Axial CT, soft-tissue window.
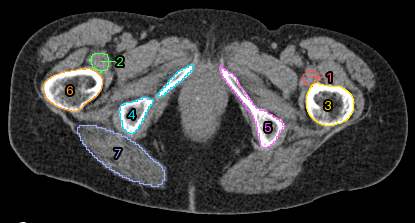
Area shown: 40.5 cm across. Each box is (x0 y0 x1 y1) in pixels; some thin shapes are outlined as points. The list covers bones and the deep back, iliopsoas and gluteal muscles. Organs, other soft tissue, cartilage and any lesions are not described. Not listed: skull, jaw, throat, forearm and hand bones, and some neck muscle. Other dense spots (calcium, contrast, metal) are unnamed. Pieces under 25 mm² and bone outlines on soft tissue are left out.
Pelvis.
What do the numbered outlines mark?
1: left iliopsoas muscle
2: right iliopsoas muscle
3: left femur
4: right pelvic bone
5: left ischiopubic ramus and ischium
6: right femur
7: right gluteus maximus
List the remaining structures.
Left gluteus maximus: (223 139 315 192)